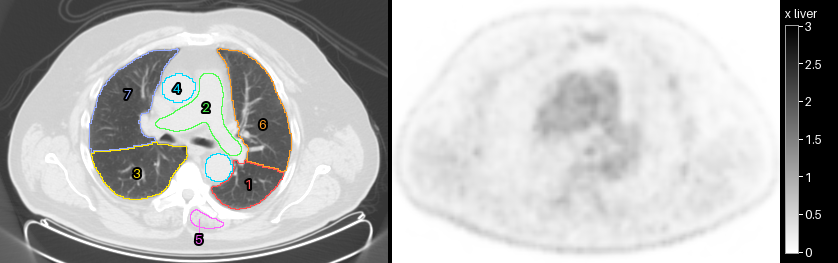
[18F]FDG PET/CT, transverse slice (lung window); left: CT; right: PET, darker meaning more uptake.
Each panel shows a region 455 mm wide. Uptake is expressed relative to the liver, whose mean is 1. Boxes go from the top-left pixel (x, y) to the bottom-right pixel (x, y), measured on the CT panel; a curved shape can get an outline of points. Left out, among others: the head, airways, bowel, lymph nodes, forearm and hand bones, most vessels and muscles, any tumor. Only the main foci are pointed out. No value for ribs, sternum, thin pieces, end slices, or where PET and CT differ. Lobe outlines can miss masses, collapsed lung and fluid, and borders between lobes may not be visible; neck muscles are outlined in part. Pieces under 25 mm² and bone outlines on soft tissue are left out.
The slice passes through the chest.
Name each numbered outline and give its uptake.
1: left lower lobe, mean uptake 0.2 times the liver's
2: pulmonary artery, mean uptake 0.8 times the liver's
3: right lower lobe, mean uptake 0.3 times the liver's
4: aorta, mean uptake 0.8 times the liver's
5: left deep back muscles, mean uptake 0.3 times the liver's
6: left upper lobe, mean uptake 0.2 times the liver's
7: right upper lobe, mean uptake 0.2 times the liver's
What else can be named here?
Right deep back muscles: (147, 207) to (181, 227); mean uptake 0.3 times the liver's
Left scapula: outline (320, 165) (328, 166) (328, 171) (319, 173) (314, 178) (307, 194) (298, 202) (288, 206) (281, 213) (278, 221) (272, 221) (286, 206) (299, 199) (306, 192) (316, 168)
Right scapula: outline (48, 154) (54, 154) (56, 156) (66, 170) (69, 181) (76, 190) (89, 199) (94, 209) (91, 208) (89, 202) (82, 195) (72, 188) (64, 170) (58, 164) (46, 161)
Sternum: (186, 34) to (211, 45)
Vertebrae (parts of two levels): (177, 164) to (204, 190) and (155, 186) to (183, 210) and (189, 192) to (203, 204) and (183, 205) to (192, 222) and (200, 206) to (215, 216)
Right ribs: (127, 50) to (141, 60) and (90, 79) to (101, 99) and (81, 112) to (88, 128) and (81, 146) to (96, 182) and (151, 181) to (175, 205)
Left ribs: outline (251, 52) (270, 68) (281, 83) (287, 100) (284, 101) (280, 97) (269, 72) and (291, 122) to (299, 145) and (278, 165) to (294, 194) and outline (205, 186) (208, 187) (208, 194) (214, 202) (226, 210) (240, 214) (240, 217) (220, 217) (203, 195)